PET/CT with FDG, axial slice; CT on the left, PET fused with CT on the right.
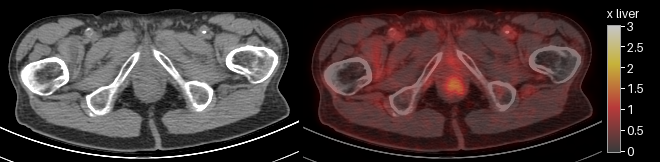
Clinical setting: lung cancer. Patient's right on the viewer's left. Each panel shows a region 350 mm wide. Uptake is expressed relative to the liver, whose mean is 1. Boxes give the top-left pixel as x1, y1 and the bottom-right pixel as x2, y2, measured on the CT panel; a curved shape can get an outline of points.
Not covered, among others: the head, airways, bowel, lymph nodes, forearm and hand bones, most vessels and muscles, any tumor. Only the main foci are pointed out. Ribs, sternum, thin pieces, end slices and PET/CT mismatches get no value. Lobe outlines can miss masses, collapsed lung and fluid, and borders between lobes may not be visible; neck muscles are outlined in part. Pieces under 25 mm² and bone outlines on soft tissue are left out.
Pelvis.
| Structure | Location | Uptake |
|---|---|---|
| left gluteus maximus | x1=164 y1=86 x2=263 y2=133 | mean uptake 0.3 times the liver's |
| right gluteus maximus | x1=32 y1=100 x2=139 y2=136 | mean uptake 0.3 times the liver's |
| left iliopsoas | x1=216 y1=33 x2=236 y2=48 | mean uptake 0.2 times the liver's |
| right iliopsoas | x1=59 y1=36 x2=83 y2=60 | mean uptake 0.6 times the liver's |
| left inferior pubic (ischiopubic) ramus and ischium | outline 153,49 167,57 185,82 202,82 211,88 211,99 202,110 195,109 186,91 156,59 | mean uptake 0.3 times the liver's |
| right inferior pubic (ischiopubic) ramus and ischium | outline 136,52 139,53 137,60 113,91 109,110 101,115 92,115 86,96 110,85 126,61 | mean uptake 0.3 times the liver's |
| left femur | x1=225 y1=45 x2=277 y2=82 | mean uptake 0.1 times the liver's |
| right femur | x1=21 y1=57 x2=68 y2=95 | mean uptake 0.2 times the liver's |